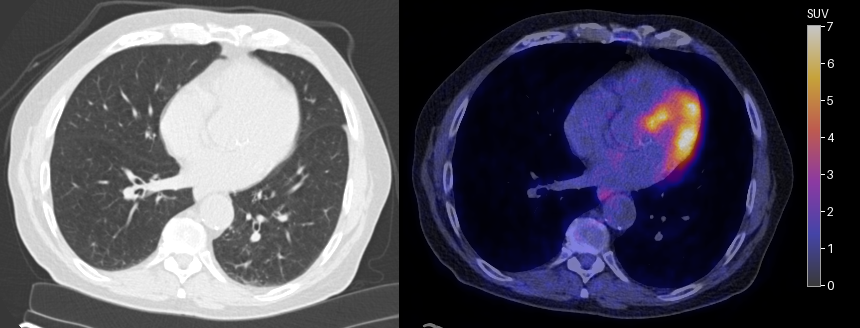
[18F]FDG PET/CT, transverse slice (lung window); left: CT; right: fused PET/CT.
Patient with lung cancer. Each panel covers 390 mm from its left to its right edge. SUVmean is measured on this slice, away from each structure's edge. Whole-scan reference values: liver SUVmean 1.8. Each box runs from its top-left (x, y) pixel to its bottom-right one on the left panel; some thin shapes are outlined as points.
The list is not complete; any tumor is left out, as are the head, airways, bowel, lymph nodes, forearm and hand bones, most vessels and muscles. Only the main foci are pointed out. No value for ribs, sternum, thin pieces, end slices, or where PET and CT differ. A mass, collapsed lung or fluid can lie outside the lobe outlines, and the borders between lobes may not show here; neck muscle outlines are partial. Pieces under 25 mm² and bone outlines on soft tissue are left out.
The slice passes through the chest.
Left lower lobe, (212, 125) to (348, 287), SUVmean 0.4, well below the liver. Right lower lobe (49, 137) to (193, 271): SUVmean 0.3, well below the liver. The right middle lobe is at (54, 43) to (225, 162), SUVmean 0.2, well below the liver. The left upper lobe is at outline (256, 49) (296, 55) (313, 64) (338, 97) (345, 125) (323, 125) (296, 144) (303, 122) (302, 101) (284, 76) (256, 57) (249, 56) (249, 52), SUVmean 0.2, well below the liver. The myocardium is at outline (277, 88) (290, 89) (298, 95) (302, 106) (301, 130) (279, 167) (261, 179) (252, 179) (252, 172) (273, 157) (285, 142) (291, 128) (291, 106) (287, 100) (277, 99) (250, 127) (236, 124) (234, 118) (257, 98), SUVmean 4.4, well above the liver. Left atrium, (186, 151) to (251, 188), SUVmean 1.4, below the liver. The right atrium is at (159, 89) to (215, 159), SUVmean 1.3, below the liver. Left ventricle (228, 100) to (291, 171): SUVmean 3.2, above the liver. Right ventricle (197, 63) to (279, 117): SUVmean 1.2, below the liver. Aorta (200, 194) to (233, 228): SUVmean 1.2, below the liver. Left deep back muscles, (188, 275) to (236, 304), SUVmean 0.9. The right deep back muscles are at (129, 272) to (176, 296), SUVmean 1.0. Sternum at (204, 27) to (238, 43). Vertebrae (parts of three levels): (163, 226) to (193, 253) and (166, 258) to (176, 265) and (191, 258) to (199, 267) and (165, 263) to (201, 282) and (179, 289) to (184, 296). Right ribs: (109, 38) to (127, 51) and (46, 100) to (64, 137) and (40, 163) to (48, 193) and (43, 205) to (56, 236) and (150, 247) to (165, 264) and (74, 260) to (108, 281). The left ribs are at (342, 94) to (356, 139) and (343, 180) to (352, 213) and (320, 234) to (341, 265) and (201, 251) to (224, 281) and (256, 285) to (296, 299).